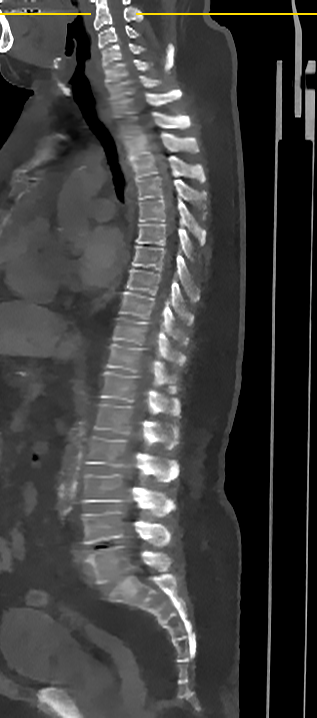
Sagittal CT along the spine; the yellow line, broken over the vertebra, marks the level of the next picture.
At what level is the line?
The slice is at C2.
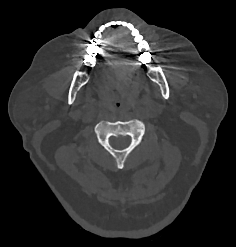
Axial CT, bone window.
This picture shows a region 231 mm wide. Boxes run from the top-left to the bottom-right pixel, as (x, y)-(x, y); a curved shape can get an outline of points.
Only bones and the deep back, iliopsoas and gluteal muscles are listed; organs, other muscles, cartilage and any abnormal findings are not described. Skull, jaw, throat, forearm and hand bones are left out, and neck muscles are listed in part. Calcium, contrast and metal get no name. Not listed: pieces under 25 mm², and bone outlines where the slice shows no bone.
| Structure | Location |
|---|---|
| C2 vertebra | (93, 121)-(144, 169) |